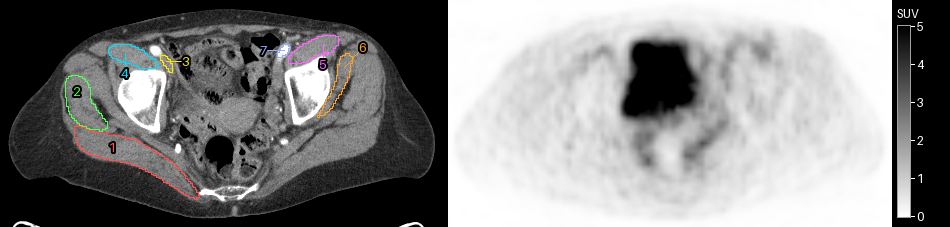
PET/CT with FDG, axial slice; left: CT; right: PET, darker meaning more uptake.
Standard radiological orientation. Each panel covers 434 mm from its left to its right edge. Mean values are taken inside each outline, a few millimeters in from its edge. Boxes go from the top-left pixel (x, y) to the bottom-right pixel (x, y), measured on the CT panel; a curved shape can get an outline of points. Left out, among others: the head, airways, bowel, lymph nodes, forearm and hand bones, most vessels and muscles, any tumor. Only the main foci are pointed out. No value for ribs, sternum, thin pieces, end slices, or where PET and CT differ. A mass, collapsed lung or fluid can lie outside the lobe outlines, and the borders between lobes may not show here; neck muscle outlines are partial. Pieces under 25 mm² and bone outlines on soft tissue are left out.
The slice passes through the pelvis.
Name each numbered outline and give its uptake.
1: right gluteus maximus, SUVmean about 0.7
2: right gluteus medius, SUVmean about 0.7
3: right external iliac or femoral vein
4: right iliopsoas, SUVmean about 1.1
5: left iliopsoas, SUVmean about 1.5
6: left gluteus minimus, SUVmean about 0.8
7: left external iliac or femoral artery
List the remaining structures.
Urinary bladder: (183, 96) to (200, 108) and (201, 72) to (215, 82)
Right external iliac or femoral artery: (149, 46) to (161, 55)
Left external iliac vein: (273, 58) to (281, 89)
Left gluteus maximus: outline (363, 119) (373, 119) (376, 124) (376, 135) (369, 146) (328, 158) (285, 185) (269, 188) (269, 179) (277, 167) (301, 152) (320, 133) (350, 126); SUVmean about 0.6
Left gluteus medius: (323, 55) to (379, 125); SUVmean about 0.7
Right gluteus minimus: outline (100, 76) (130, 122) (114, 117) (100, 102) (96, 94); SUVmean about 0.7
Left ilium and acetabulum: (285, 56) to (330, 123); SUVmean about 0.9
Right ilium and acetabulum: (120, 69) to (165, 132); SUVmean about 0.6
Coccyx or lowest sacrum: (200, 184) to (256, 200)
Right femur: (128, 81) to (147, 99)
Increased uptake in or close to the urinary bladder lies at (176, 43) to (246, 116); peak over SUV 5, where the scale ends.